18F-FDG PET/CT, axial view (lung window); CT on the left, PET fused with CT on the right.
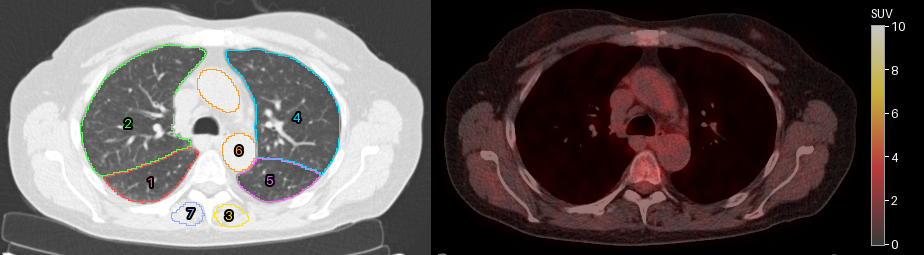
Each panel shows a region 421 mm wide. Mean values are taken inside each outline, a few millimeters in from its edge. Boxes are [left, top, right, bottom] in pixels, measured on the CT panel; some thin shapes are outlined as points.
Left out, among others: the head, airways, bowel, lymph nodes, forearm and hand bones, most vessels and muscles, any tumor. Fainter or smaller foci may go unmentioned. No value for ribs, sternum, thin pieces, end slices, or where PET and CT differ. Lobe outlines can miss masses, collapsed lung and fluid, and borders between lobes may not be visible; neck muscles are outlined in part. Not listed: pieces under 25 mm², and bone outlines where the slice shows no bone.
Chest.
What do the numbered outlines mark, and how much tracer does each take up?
1: right lower lobe, SUVmean 0.6
2: right upper lobe, SUVmean 0.6
3: left deep back muscles, SUVmean 0.8
4: left upper lobe, SUVmean 0.5
5: left lower lobe, SUVmean 0.6
6: aorta, SUVmean 1.7
7: right deep back muscles, SUVmean 0.8
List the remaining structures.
Left scapula: outline 367,146 376,146 378,149 363,158 363,167 358,176 331,199 326,214 311,217 355,176 361,166 362,150
Right scapula: outline 47,151 56,151 61,155 64,173 68,181 91,205 99,220 94,219 92,210 70,188 63,176 61,163 48,158 46,156
Sternum: [198, 30, 229, 45]
Vertebrae (parts of two levels): [194, 152, 225, 183] and [191, 190, 202, 195] and outline 189,193 198,196 203,201 205,199 216,199 226,193 230,198 211,207 209,221 202,202 189,198; SUVmean 2.5
Right ribs: [85, 75, 104, 100] and [71, 122, 79, 148] and [85, 169, 105, 194] and outline 188,184 189,186 164,214 134,211 139,207 152,206 165,201
Left ribs: [339, 98, 345, 124] and [328, 152, 342, 177] and [289, 193, 312, 206]